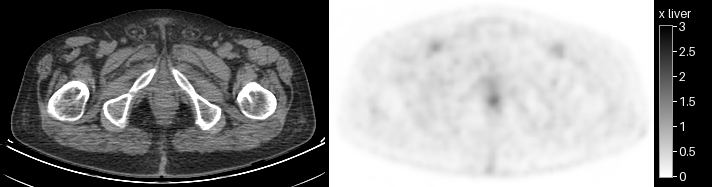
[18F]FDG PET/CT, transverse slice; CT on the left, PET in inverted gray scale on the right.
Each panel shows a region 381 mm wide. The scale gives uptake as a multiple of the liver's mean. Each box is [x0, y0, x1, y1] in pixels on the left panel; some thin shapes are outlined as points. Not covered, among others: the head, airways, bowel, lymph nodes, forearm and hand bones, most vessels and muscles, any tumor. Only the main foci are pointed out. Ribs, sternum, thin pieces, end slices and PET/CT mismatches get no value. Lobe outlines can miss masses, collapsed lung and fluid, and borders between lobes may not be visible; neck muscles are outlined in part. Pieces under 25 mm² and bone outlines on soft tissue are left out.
The slice passes through the pelvis.
| Structure | Location | Uptake |
|---|---|---|
| left gluteus maximus | [175, 126, 277, 152] | mean uptake 0.2 times the liver's |
| right gluteus maximus | [46, 122, 147, 154] | mean uptake 0.3 times the liver's |
| left iliopsoas | [240, 66, 255, 82] | - |
| right iliopsoas | [73, 62, 90, 80] | mean uptake 0.4 times the liver's |
| left inferior pubic (ischiopubic) ramus and ischium | outline 171,68 185,77 197,95 219,108 219,117 210,128 203,130 196,122 196,108 180,88 | mean uptake 0.3 times the liver's |
| right inferior pubic (ischiopubic) ramus and ischium | outline 151,68 155,68 155,71 147,84 132,93 124,126 118,128 105,116 104,104 126,94 137,79 | mean uptake 0.4 times the liver's |
| left femur | [238, 82, 276, 119] | mean uptake 0.2 times the liver's |
| right femur | [47, 81, 88, 121] | mean uptake 0.2 times the liver's |